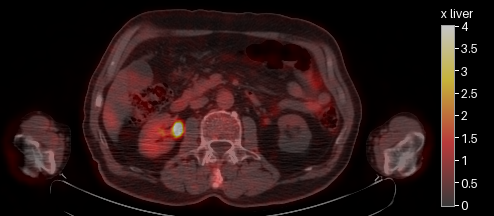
FDG PET/CT, axial view; fused image.
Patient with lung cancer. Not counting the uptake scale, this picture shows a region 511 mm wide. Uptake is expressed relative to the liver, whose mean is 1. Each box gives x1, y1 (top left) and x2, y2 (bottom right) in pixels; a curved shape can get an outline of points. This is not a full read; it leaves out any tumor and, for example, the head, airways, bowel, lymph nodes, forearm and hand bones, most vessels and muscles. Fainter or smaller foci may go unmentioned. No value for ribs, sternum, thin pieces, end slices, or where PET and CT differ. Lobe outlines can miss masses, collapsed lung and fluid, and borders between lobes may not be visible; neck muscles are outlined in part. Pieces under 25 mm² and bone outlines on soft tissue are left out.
Abdominal level.
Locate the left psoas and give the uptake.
At x1=243 y1=118 x2=256 y2=148; mean uptake 0.3 times the liver's.
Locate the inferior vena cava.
At x1=190 y1=97 x2=207 y2=108.
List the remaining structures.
Right psoas: x1=183 y1=119 x2=196 y2=149; mean uptake 0.4 times the liver's
Right humerus: x1=20 y1=136 x2=55 y2=172; mean uptake 0.3 times the liver's
Gallbladder: x1=126 y1=60 x2=152 y2=91; mean uptake 0.5 times the liver's
Right kidney: x1=139 y1=112 x2=174 y2=156; mean uptake 1.1 times the liver's
Right deep back muscles: x1=164 y1=161 x2=211 y2=192; mean uptake 0.4 times the liver's
Vertebrae (parts of two levels): x1=188 y1=111 x2=259 y2=164 and x1=206 y1=154 x2=215 y2=162 and x1=229 y1=156 x2=233 y2=161 and x1=213 y1=170 x2=221 y2=187; mean uptake 0.7 times the liver's
Left deep back muscles: x1=225 y1=161 x2=272 y2=195; mean uptake 0.4 times the liver's
Left humerus: x1=384 y1=133 x2=423 y2=173; mean uptake 0.2 times the liver's
Pancreas: x1=184 y1=79 x2=215 y2=97
Right ribs: x1=96 y1=97 x2=100 y2=106 and x1=100 y1=134 x2=106 y2=145
Aorta: x1=216 y1=91 x2=233 y2=108; mean uptake 0.8 times the liver's
Liver: x1=103 y1=68 x2=130 y2=140
Left kidney: x1=279 y1=114 x2=311 y2=152
On PET there is increased uptake at x1=171 y1=121 x2=183 y2=137, in or next to the right kidney (peak above 4 times the liver's mean, the top of the scale).